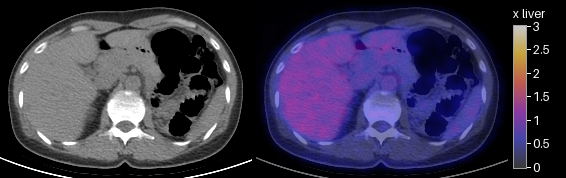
[18F]FDG PET/CT, axial view; left: CT; right: fused PET/CT.
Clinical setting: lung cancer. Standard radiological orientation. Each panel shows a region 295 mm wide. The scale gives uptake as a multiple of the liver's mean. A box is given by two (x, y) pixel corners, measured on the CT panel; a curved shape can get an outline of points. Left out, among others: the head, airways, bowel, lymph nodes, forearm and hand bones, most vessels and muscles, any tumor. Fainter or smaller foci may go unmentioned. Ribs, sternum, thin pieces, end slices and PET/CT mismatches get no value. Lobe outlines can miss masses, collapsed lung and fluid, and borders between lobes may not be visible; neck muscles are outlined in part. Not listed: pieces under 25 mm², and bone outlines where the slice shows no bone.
Abdominal level.
Outlined structures:
- Liver: (24, 32)-(100, 141) and (105, 30)-(148, 50); mean uptake on this slice 1.0 times the whole liver's mean
- Pancreas: (102, 51)-(160, 77); mean uptake 0.7 times the liver's
- Spleen: outline (219, 87) (223, 87) (223, 109) (220, 114) (205, 132) (192, 139) (188, 138) (189, 131) (197, 124); mean uptake 0.7 times the liver's
- Stomach: (131, 44)-(155, 60)
- Aorta: (124, 75)-(141, 89)
- Inferior vena cava: (96, 71)-(118, 88); mean uptake 0.8 times the liver's
- Left deep back muscles: (128, 139)-(174, 159); mean uptake 0.3 times the liver's
- Right deep back muscles: (75, 139)-(121, 158); mean uptake 0.4 times the liver's
- Left psoas: (145, 111)-(151, 126)
- Right psoas: (101, 110)-(108, 126)
- Vertebra: (108, 100)-(143, 124) and outline (112, 128) (124, 134) (137, 129) (152, 138) (133, 135) (124, 143) (120, 136) (107, 134)
- Right ribs: (35, 43)-(45, 52) and (20, 62)-(27, 72) and (19, 92)-(22, 106) and (38, 131)-(49, 143) and (62, 142)-(74, 144)
- Left ribs: (211, 39)-(219, 48) and (223, 61)-(229, 71) and (226, 87)-(229, 101) and (205, 124)-(216, 138) and (174, 141)-(188, 145)